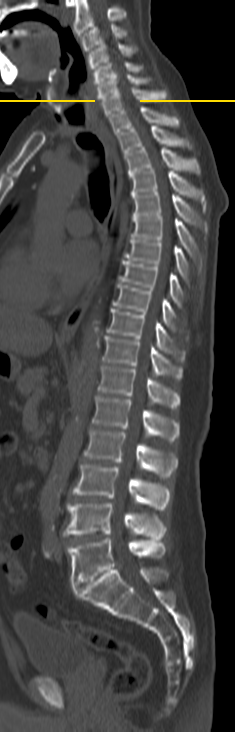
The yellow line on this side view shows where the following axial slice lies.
Level: C7.
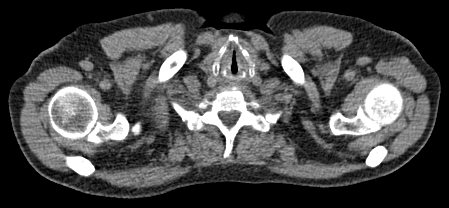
Axial CT, soft-tissue window.
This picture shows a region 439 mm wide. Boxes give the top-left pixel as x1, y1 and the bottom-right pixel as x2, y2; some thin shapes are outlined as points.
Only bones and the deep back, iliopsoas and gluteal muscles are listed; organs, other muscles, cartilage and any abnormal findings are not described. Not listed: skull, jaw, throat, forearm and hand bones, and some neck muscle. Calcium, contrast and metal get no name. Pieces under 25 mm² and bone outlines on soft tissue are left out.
[{"structure": "C7 vertebra", "location": "outline 222,92 240,92 245,103 258,104 257,108 244,106 248,113 252,113 252,123 244,123 237,130 226,156 224,133 215,123 204,122 204,115 211,111 213,104 208,103 204,108 199,106 203,100 214,101"}, {"structure": "part of T1", "location": "x1=253 y1=115 x2=267 y2=131 and x1=188 y1=113 x2=203 y2=129"}, {"structure": "left 1st rib", "location": "x1=266 y1=115 x2=278 y2=122"}, {"structure": "right 1st rib", "location": "x1=175 y1=104 x2=194 y2=120"}, {"structure": "left clavicle", "location": "x1=283 y1=56 x2=304 y2=85"}, {"structure": "right clavicle", "location": "x1=157 y1=51 x2=184 y2=85 and x1=131 y1=123 x2=140 y2=134"}, {"structure": "left humerus", "location": "x1=360 y1=82 x2=403 y2=127"}, {"structure": "right humerus", "location": "x1=48 y1=86 x2=97 y2=140"}, {"structure": "left scapula", "location": "x1=329 y1=108 x2=379 y2=134 and x1=366 y1=146 x2=387 y2=166"}, {"structure": "right scapula", "location": "x1=86 y1=113 x2=129 y2=142 and x1=63 y1=156 x2=93 y2=174"}, {"structure": "left deep back muscles", "location": "x1=236 y1=129 x2=267 y2=160"}, {"structure": "right deep back muscles", "location": "x1=191 y1=129 x2=221 y2=159"}]